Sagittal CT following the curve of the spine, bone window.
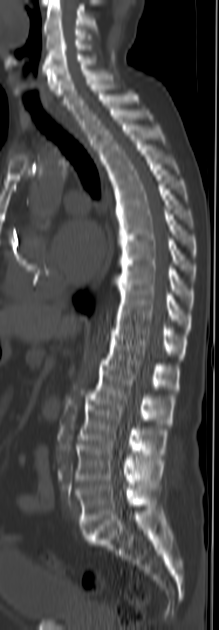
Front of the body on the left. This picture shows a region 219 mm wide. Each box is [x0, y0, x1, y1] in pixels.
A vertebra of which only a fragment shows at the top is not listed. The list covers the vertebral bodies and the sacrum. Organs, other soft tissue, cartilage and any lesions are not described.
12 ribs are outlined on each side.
Levels are numbered from the top of the neck down, with 7 cervical, then 12 thoracic (whether or not they carry ribs), then lumbar. Counted this way, this spine has four lumbar vertebrae, the last being L4. Other ways of numbering can give other names.
Vertebral bodies, top to bottom:
- C2: [45, 0, 61, 34] (only partly shown)
- C3: [47, 30, 63, 46]
- C4: [49, 45, 65, 59]
- C5: [43, 63, 67, 79]
- C6: [53, 78, 73, 94]
- C7: [63, 93, 81, 106]
- T1: [75, 105, 92, 121]
- T2: [84, 120, 104, 136]
- T3: [95, 135, 116, 156]
- T4: [105, 153, 130, 174]
- T5: [112, 170, 141, 194]
- T6: [116, 190, 145, 211]
- T7: [119, 214, 151, 234]
- T8: [122, 235, 155, 259]
- T9: [121, 260, 155, 284]
- T10: [119, 285, 154, 314]
- T11: [112, 315, 150, 344]
- T12: [106, 345, 144, 375]
- L1: [91, 370, 130, 406]
- L2: [81, 405, 120, 444]
- L3: [77, 445, 111, 479]
- L4: [77, 485, 114, 519]
- Sacrum and coccyx: [84, 515, 183, 619]